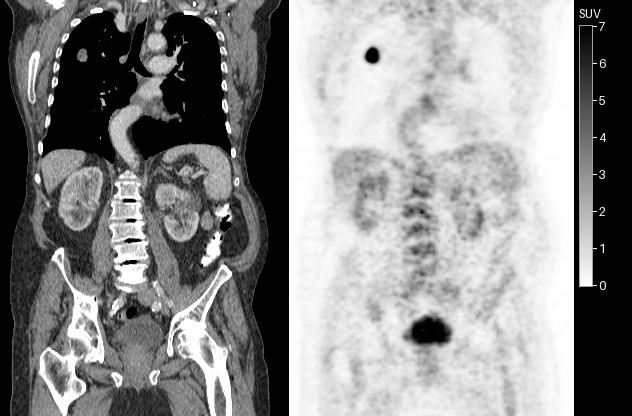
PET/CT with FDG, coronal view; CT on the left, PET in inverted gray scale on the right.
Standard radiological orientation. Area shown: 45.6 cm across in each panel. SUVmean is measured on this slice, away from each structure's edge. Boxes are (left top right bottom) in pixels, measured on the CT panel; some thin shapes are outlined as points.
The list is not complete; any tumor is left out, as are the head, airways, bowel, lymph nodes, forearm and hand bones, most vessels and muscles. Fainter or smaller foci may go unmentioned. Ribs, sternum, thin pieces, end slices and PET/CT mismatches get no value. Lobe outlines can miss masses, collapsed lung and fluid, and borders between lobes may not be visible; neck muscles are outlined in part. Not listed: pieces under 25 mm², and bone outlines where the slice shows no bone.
The plane lies in the middle of the trunk.
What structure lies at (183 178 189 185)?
Pancreas.
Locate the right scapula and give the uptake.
At (27 51 38 102) and (52 2 63 8); SUVmean 1.4.
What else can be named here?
Aorta: (110 107 141 168) and (146 34 164 50); SUVmean 2.0
Left gluteus minimus: (211 289 225 334); SUVmean 0.7
Right lower lobe: (42 71 135 162); SUVmean 0.5
Left adrenal gland: (153 167 166 175)
Left iliopsoas: outline 145,210 149,210 174,257 180,287 184,285 193,287 205,279 213,270 216,270 210,286 194,301 179,310 174,310 172,300 157,276 157,264 150,246 150,234 145,226; SUVmean 1.2
Right iliopsoas: outline 105,204 107,204 108,210 106,222 112,256 106,273 98,283 97,291 95,293 84,293 73,284 66,269 66,264 69,262 69,267 73,274 89,277 90,279 94,278 93,244 99,215 103,211; SUVmean 1.0
Left humerus: (228 0 235 1)
Left iliac artery: outline 154,281 156,281 163,289 163,295 171,300 171,304 167,304 164,297 162,297 161,295 157,295 156,289 153,286
Left iliac vein: (138 285 156 301) and (161 304 168 314); SUVmean 2.0
Right humerus: (44 0 66 5)
Left upper lobe: (161 13 220 96); SUVmean 0.5
Left gluteus medius: (225 281 243 333); SUVmean 0.9
Pulmonary artery: (150 58 168 72); SUVmean 1.6
Right gluteus minimus: outline 65,292 69,292 72,302 71,319 62,340 53,346 49,346 49,343 56,338 64,319 65,304 63,300; SUVmean 0.7
Left kidney: (155 184 198 241); SUVmean 2.5
Left inferior pubic (ischiopubic) ramus: (150 369 159 385)
Left lower lobe: (132 90 229 158); SUVmean 0.7
Right kidney: (58 167 102 229); SUVmean 2.5
Right upper lobe: (59 11 128 76); SUVmean 0.6
Spleen: (162 144 231 200); SUVmean 2.1
Left ribs: (183 7 199 16) and (204 19 214 25) and (216 32 222 40) and (220 47 225 55) and (221 62 226 72) and (222 81 225 91) and (222 99 226 111) and (225 122 230 132) and (231 148 234 156) and (235 178 238 185)
Right gluteus medius: (31 262 61 353); SUVmean 0.9
Left femur: (177 328 231 415); SUVmean 1.2
Right ilium and acetabulum: outline 58,247 63,249 67,278 76,289 87,296 93,296 97,305 95,321 102,339 102,363 88,361 86,359 89,349 87,343 81,338 72,338 68,334 68,326 71,323 73,314 74,296 60,268 52,259 52,255; SUVmean 1.3
Portal and splenic vein: (192 171 203 177) and (183 171 188 175)
Liver: (40 150 84 192); SUVmean 2.3
Right ribs: (90 7 102 12) and (70 19 79 25) and (62 34 67 42) and (56 47 61 57) and (54 62 58 72) and (52 77 57 87) and (48 94 53 106) and (45 116 48 126) and (38 142 41 155) and (35 174 39 183) and (46 202 48 205)
Right femur: (39 334 90 415); SUVmean 1.0
Right inferior pubic (ischiopubic) ramus: (111 373 121 387)
Urinary bladder: (115 317 161 348); peak above SUV 7, the top of the scale
Left ilium and acetabulum: outline 221,264 226,266 230,274 218,287 210,306 206,309 206,314 203,317 203,323 205,324 203,331 190,329 180,336 176,336 172,341 172,353 168,355 166,351 167,343 174,315 192,304 211,286; SUVmean 1.4
Sacrum: (118 287 131 291)
Vertebrae (parts of six levels): (119 171 135 177) and (115 182 140 200) and (110 201 141 218) and (110 221 144 241) and (114 240 147 261) and (115 264 145 282); SUVmean 3.5 outside the focus
On PET there is increased uptake at (189 212 192 226), in or next to the left kidney (peak SUV 4.6 in this picture). On PET there is increased uptake at (71 184 73 186), in or next to the right kidney (peak SUV 4.3 in this picture).
Focal uptake in the right lung field, in or next to the right upper lobe, at (75 47 89 63): peak above SUV 7, the top of the scale. A focus of increased uptake lies in the spine, at (123 187 138 196); peak SUV 5.6 in this picture. Focal uptake in the chest, near the midline, at (134 97 139 102): peak SUV 4.3 in this picture.